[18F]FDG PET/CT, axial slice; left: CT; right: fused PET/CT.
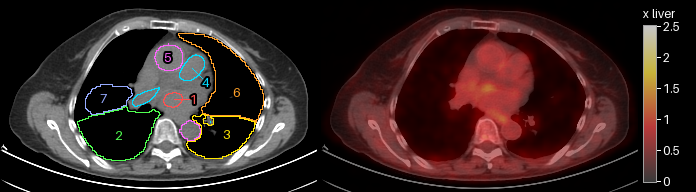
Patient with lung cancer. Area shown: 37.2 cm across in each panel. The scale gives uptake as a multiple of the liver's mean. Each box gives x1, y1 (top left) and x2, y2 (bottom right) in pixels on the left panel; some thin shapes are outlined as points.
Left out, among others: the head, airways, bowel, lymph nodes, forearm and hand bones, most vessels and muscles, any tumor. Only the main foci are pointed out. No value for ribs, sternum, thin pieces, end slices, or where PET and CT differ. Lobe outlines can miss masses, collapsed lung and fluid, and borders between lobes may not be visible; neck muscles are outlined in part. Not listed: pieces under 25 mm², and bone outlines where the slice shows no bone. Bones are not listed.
Thoracic level.
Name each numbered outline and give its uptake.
1: left atrium
2: right lower lobe, mean uptake 0.3 times the liver's
3: left lower lobe, mean uptake 0.3 times the liver's
4: pulmonary artery, mean uptake 0.7 times the liver's
5: aorta, mean uptake 0.8 times the liver's
6: left upper lobe, mean uptake 0.2 times the liver's
7: right middle lobe
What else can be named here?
Right upper lobe: outline 146,29 166,32 146,52 134,81 128,86 100,83 92,87 84,98 84,108 90,115 76,122 79,92 100,53 115,38 131,30; mean uptake 0.2 times the liver's
Left deep back muscles: x1=172 y1=158 x2=197 y2=171; mean uptake 0.6 times the liver's
Right deep back muscles: x1=138 y1=157 x2=163 y2=170